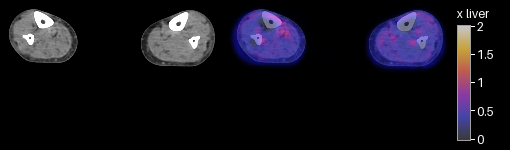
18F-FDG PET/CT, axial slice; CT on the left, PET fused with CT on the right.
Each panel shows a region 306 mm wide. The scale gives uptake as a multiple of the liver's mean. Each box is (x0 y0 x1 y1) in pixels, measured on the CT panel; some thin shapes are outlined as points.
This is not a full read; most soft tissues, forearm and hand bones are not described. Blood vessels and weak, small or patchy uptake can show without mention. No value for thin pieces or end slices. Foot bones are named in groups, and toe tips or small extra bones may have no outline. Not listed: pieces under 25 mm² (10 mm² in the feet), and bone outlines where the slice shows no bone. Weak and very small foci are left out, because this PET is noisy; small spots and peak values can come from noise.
Lower legs.
Anatomy and uptake:
- Left fibula: (189 36 199 47)
- Right fibula: (23 34 33 44)
- Left tibia: (169 12 188 31); about 0.2 x liver
- Right tibia: (34 11 52 28); about 0.4 x liver